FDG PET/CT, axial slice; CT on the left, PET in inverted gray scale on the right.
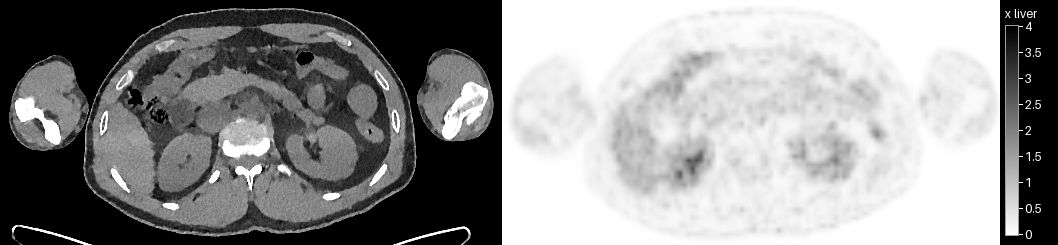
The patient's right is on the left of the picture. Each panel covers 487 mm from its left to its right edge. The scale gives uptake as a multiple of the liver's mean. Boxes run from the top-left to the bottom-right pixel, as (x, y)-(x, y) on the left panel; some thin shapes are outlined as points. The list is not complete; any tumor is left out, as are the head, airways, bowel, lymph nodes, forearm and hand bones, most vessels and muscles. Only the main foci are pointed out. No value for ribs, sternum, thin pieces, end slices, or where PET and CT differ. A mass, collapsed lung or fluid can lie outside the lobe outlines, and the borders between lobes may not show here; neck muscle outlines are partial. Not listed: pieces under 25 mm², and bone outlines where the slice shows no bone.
Abdomen.
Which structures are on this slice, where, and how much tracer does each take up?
| Structure | Location | Uptake |
|---|---|---|
| left kidney | (287, 125)-(358, 180) | mean uptake 1.1 times the liver's |
| right kidney | (158, 133)-(211, 190) | mean uptake 1.3 times the liver's |
| liver | (107, 104)-(152, 193) | mean uptake on this slice 1.0 times the whole liver's mean |
| pancreas | (187, 69)-(243, 104) and outline (273, 87) (287, 90) (300, 104) (301, 111) (309, 117) (302, 117) (290, 109) (281, 98) (274, 94) | mean uptake 0.6 times the liver's |
| aorta | (244, 99)-(263, 117) | mean uptake 0.6 times the liver's |
| inferior vena cava | (196, 102)-(229, 130) | mean uptake 0.7 times the liver's |
| left deep back muscles | (255, 173)-(322, 218) | mean uptake 0.2 times the liver's |
| right deep back muscles | (183, 177)-(246, 221) | mean uptake 0.2 times the liver's |
| left humerus | (443, 81)-(487, 138) | mean uptake 0.1 times the liver's |
| right humerus | (15, 95)-(62, 144) | mean uptake 0.2 times the liver's |
| vertebrae (parts of two levels) | (230, 118)-(261, 127) and (224, 144)-(267, 157) and (235, 165)-(261, 190) | - |
| right ribs | (117, 71)-(131, 88) and (100, 113)-(106, 135) and (112, 169)-(129, 192) and (209, 171)-(218, 182) and (164, 203)-(177, 209) | - |
| left ribs | (375, 73)-(388, 90) and (392, 111)-(399, 133) and (369, 165)-(385, 185) and (278, 165)-(289, 173) and (323, 193)-(339, 199) | - |
Increased uptake in or close to the right kidney lies at (175, 171)-(179, 178) and (184, 152)-(200, 174); brightest of these: peak uptake 2.7 times the liver's mean.